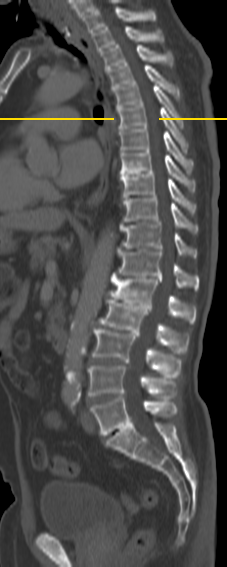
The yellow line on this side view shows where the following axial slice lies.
Level: T6.
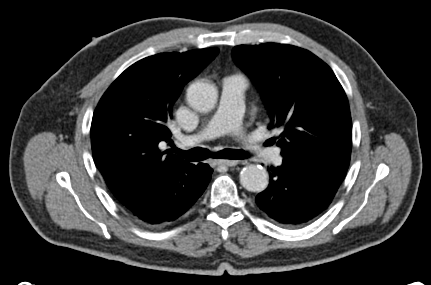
Axial CT, soft-tissue window.
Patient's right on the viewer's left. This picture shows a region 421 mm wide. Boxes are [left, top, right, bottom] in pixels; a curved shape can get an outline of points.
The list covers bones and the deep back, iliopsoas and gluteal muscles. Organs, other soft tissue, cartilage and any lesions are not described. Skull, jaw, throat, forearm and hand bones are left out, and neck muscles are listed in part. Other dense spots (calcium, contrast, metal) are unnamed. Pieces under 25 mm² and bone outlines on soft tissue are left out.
On this slice:
- Part of T5: [222, 230, 226, 237]
- T6: [210, 176, 240, 206] and [207, 215, 243, 228]
- Left rib 3: [282, 36, 289, 43]
- Left rib 4: [333, 64, 351, 95]
- Left rib 5: [353, 122, 360, 146]
- Left rib 6: [345, 162, 358, 192]
- Left rib 7: outline 242,204 252,216 282,230 304,229 341,204 323,228 297,240 278,238 262,231 242,210
- Right rib 3: [114, 48, 152, 78]
- Right rib 4: [82, 110, 92, 134]
- Right rib 5: [84, 153, 95, 177]
- Right rib 6: [96, 188, 117, 217]
- Right rib 7: [138, 232, 174, 238]
- Sternum: [199, 32, 236, 46]
- Left scapula: outline 380,164 384,164 388,168 387,174 371,187 366,202 356,214 338,231 334,232 335,227 352,215 363,203 366,191 373,183
- Right scapula: outline 61,172 68,174 71,188 82,207 95,220 105,225 108,237 102,228 83,212 72,193 57,181 56,176
- Left paraspinal muscles: [230, 222, 266, 248]
- Right paraspinal muscles: [179, 222, 220, 248]